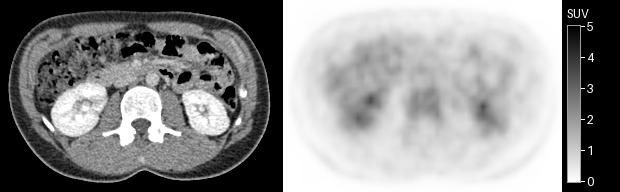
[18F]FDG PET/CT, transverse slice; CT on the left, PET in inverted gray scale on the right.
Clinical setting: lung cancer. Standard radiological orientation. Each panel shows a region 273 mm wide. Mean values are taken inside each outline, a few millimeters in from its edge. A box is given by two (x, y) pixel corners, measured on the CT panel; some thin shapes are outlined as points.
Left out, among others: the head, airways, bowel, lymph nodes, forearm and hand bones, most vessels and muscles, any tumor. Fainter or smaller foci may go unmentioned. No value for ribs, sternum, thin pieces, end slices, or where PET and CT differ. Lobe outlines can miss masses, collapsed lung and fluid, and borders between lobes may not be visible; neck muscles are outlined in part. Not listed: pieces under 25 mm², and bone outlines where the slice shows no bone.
Abdominal level.
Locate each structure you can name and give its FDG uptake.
Anatomy and uptake:
Left kidney: (182, 90)-(229, 134); SUVmean 1.9
Right kidney: (51, 82)-(106, 135); SUVmean 2.1
Aorta: (145, 72)-(158, 84)
Inferior vena cava: (114, 73)-(135, 86)
Left deep back muscles: (148, 136)-(212, 168); SUVmean 0.6
Right deep back muscles: (70, 138)-(138, 171); SUVmean 0.6
Left psoas: (162, 92)-(183, 125); SUVmean 1.1
Right psoas: (102, 95)-(118, 126); SUVmean 0.7
Vertebra: outline (136, 87) (146, 87) (157, 93) (161, 123) (180, 135) (164, 132) (159, 141) (148, 131) (151, 121) (146, 117) (136, 117) (129, 122) (135, 132) (126, 136) (124, 145) (117, 132) (104, 135) (121, 126) (122, 99) (128, 90); SUVmean 2.0
Right rib: (42, 116)-(52, 129)